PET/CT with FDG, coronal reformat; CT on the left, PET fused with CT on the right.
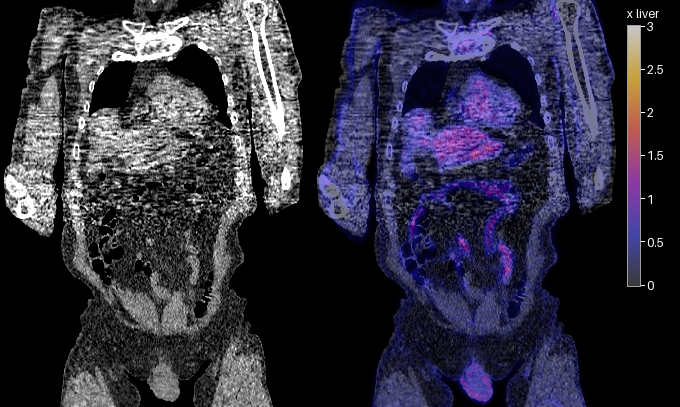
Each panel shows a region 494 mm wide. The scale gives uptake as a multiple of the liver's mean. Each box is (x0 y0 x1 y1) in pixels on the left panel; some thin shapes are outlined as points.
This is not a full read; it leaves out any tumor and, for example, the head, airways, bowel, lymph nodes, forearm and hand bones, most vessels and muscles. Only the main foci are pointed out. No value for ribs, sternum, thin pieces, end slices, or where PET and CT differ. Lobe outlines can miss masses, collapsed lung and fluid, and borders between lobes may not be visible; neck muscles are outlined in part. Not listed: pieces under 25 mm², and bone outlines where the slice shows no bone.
The plane lies in the front part of the trunk.
Outlined structures:
- Liver: (88 110 176 163); mean uptake on this slice 0.9 times the whole liver's mean
- Right middle lobe: (89 85 128 115); mean uptake 0.1 times the liver's
- Left upper lobe: outline 186,48 195,48 214,64 221,82 221,91 225,98 225,116 228,119 228,128 217,121 218,108 210,104 199,88 185,78 170,74 166,68 166,64 174,61; mean uptake 0.1 times the liver's
- Right upper lobe: (96 63 134 87); mean uptake 0.1 times the liver's
- Stomach: (121 142 187 175); mean uptake 0.8 times the liver's
- Myocardium: (179 89 206 119); mean uptake 0.5 times the liver's
- Left ventricle: (190 98 200 113)
- Right ventricle: (146 76 196 126); mean uptake 0.8 times the liver's
- Left clavicle: (164 18 187 34)
- Right clavicle: (123 22 143 36); mean uptake 0.5 times the liver's
- Left humerus: outline 245,0 260,0 265,6 266,15 263,31 281,102 284,126 282,141 273,121 255,60 252,34 243,6 and (281 167 289 189); mean uptake 0.2 times the liver's
- Right humerus: (5 174 25 198); mean uptake 0.3 times the liver's
- Sternum: (135 32 173 60)
- Right ribs: (113 53 125 60) and (98 66 103 74) and (89 81 93 90) and (84 102 88 110) and (79 117 83 128) and (73 143 78 157)
- Left ribs: (198 42 206 50) and (215 57 220 63) and (222 75 226 84) and (227 97 232 106) and (231 114 236 122) and (235 136 240 148) and (238 171 242 181)